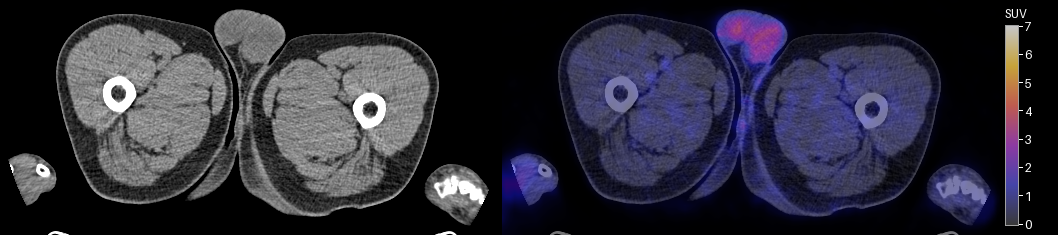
PET/CT with FDG, axial view; CT on the left, PET fused with CT on the right.
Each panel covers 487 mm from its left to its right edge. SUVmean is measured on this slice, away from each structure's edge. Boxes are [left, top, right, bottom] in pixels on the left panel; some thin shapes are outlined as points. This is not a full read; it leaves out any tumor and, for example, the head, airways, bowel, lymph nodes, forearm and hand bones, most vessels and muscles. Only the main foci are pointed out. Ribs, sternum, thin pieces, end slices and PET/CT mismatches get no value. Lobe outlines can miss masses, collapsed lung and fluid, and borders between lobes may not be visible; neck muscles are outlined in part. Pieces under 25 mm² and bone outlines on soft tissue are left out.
Upper thighs.
Structures:
Left gluteus maximus: [322, 154, 375, 191]; mean SUV 0.5
Right gluteus maximus: [104, 142, 149, 181]; mean SUV 0.5
Left femur: [353, 92, 385, 128]; mean SUV 0.7
Right femur: [103, 76, 135, 111]; mean SUV 0.6